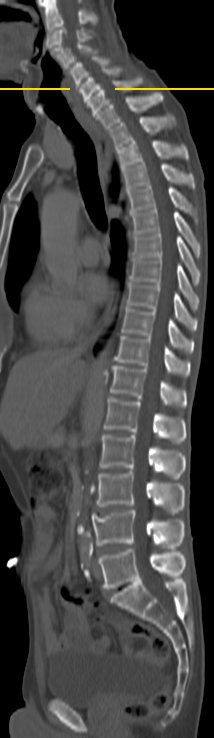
The yellow line on this side view shows where the following axial slice lies.
Level: C6.
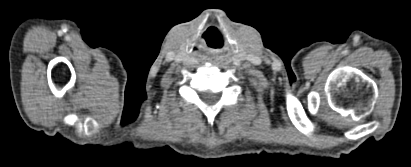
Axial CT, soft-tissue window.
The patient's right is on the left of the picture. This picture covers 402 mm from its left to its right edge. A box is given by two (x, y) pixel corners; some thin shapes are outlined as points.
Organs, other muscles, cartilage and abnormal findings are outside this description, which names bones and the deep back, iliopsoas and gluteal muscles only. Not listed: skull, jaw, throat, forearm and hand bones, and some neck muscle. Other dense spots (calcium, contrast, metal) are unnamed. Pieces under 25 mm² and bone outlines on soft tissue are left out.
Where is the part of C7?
Outline (227, 80) (223, 88) (238, 86) (240, 93) (234, 103) (224, 103) (218, 109) (212, 123) (208, 122) (207, 115) (197, 103) (179, 93) (182, 86) (189, 87) (202, 103) (214, 106) (224, 93) (223, 88) (215, 89).
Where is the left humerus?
At (325, 66)-(377, 121).
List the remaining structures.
Right scapula: (63, 114)-(83, 131)
Left scapula: (346, 122)-(377, 139) and (307, 92)-(319, 115)
Right clavicle: (84, 118)-(99, 134)
C6: (181, 67)-(236, 89)
Left clavicle: (286, 91)-(313, 133)
Left paraspinal muscles (part): (218, 107)-(246, 136)
Right humerus: (48, 57)-(75, 98)
Right paraspinal muscles (part): (171, 106)-(201, 134)